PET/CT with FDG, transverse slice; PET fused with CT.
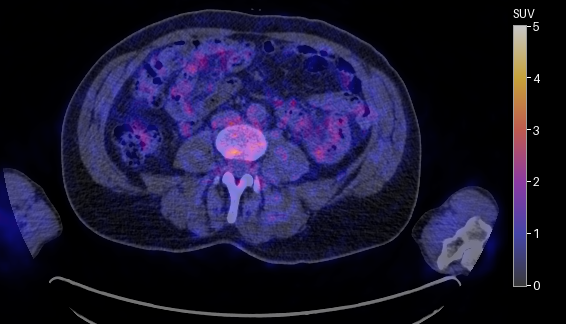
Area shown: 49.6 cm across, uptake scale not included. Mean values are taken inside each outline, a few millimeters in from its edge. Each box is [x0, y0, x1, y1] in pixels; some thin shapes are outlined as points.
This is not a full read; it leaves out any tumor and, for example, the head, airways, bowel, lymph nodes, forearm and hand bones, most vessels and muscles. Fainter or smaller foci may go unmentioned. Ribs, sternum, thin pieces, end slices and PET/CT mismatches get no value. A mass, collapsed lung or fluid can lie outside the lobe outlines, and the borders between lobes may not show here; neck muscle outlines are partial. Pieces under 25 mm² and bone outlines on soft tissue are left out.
The slice passes through the abdomen.
[{"structure": "aorta", "location": "[246, 103, 265, 120]", "uptake": "SUVmean 1.2"}, {"structure": "inferior vena cava", "location": "[212, 111, 239, 125]", "uptake": "SUVmean 1.4"}, {"structure": "left deep back muscles", "location": "[241, 189, 303, 241]", "uptake": "SUVmean 0.7"}, {"structure": "right deep back muscles", "location": "[163, 183, 225, 233]", "uptake": "SUVmean 0.6"}, {"structure": "left psoas", "location": "[266, 132, 305, 179]", "uptake": "SUVmean 0.9"}, {"structure": "right psoas", "location": "[174, 131, 213, 170]", "uptake": "SUVmean 0.6"}, {"structure": "left humerus", "location": "[438, 217, 490, 268]", "uptake": "SUVmean 0.2"}, {"structure": "vertebrae (parts of two levels)", "location": "[215, 125, 267, 159] and [223, 172, 251, 222] and [214, 175, 219, 184] and [254, 175, 259, 191]", "uptake": "SUVmean 1.8"}]